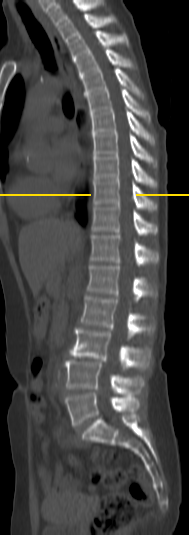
Sagittal CT along the spine; the yellow line, broken over the vertebra, marks the level of the next picture.
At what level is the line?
Level: T10.
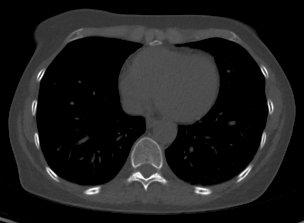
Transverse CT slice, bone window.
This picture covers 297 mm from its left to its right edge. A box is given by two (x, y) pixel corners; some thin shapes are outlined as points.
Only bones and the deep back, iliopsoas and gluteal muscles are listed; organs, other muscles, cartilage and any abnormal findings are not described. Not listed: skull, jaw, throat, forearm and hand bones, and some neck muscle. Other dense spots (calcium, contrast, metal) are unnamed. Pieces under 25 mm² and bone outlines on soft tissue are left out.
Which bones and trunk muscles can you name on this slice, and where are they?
The T10 vertebra is at (131, 138)-(162, 170) and (125, 172)-(168, 188). Left 5th rib at (230, 32)-(241, 43). Left 6th rib: (261, 67)-(268, 78). Left 7th rib at (267, 100)-(273, 114). Left 8th rib: (260, 133)-(265, 148). The left 9th rib is at (236, 167)-(250, 182). Left 10th rib: (193, 187)-(211, 194). Right 5th rib at (65, 30)-(80, 42). Right 6th rib at (36, 70)-(43, 82). The right 7th rib is at (32, 101)-(35, 115). Right 8th rib at (34, 133)-(39, 149). The right 9th rib is at (46, 167)-(59, 181). Right 10th rib at (85, 187)-(100, 194). The left deep back muscles are at (149, 186)-(193, 203). Right deep back muscles: (105, 184)-(141, 201).